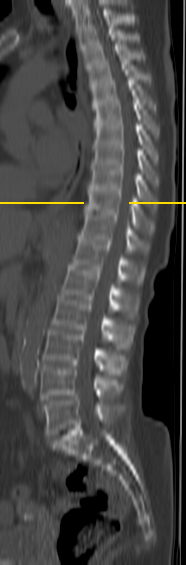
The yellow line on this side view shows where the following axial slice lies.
The line crosses the T10 vertebral body.
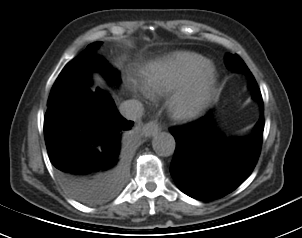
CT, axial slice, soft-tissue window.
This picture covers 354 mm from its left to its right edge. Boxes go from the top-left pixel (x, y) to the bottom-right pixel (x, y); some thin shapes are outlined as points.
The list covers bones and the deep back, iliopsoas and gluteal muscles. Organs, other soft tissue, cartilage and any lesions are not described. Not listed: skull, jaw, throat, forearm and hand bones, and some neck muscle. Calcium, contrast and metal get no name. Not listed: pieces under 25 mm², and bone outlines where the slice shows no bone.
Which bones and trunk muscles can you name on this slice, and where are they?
Part of T9: (149, 200) to (154, 213). T10 vertebra: (128, 155) to (175, 202). Left 7th rib: (260, 85) to (267, 103). The left 8th rib is at (263, 120) to (269, 140). The left 9th rib is at (234, 173) to (255, 194). The left 10th rib is at (166, 179) to (198, 204). The right 6th rib is at (46, 57) to (66, 88). The right 7th rib is at (38, 110) to (42, 133). Right 8th rib: (43, 153) to (53, 178). The right 9th rib is at (70, 200) to (93, 212). Right 10th rib at (115, 180) to (135, 202). The left deep back muscles are at (156, 198) to (193, 214). Right deep back muscles at (112, 199) to (148, 215).